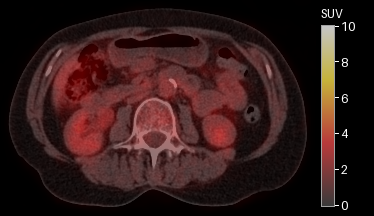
[18F]FDG PET/CT, axial view; fused image.
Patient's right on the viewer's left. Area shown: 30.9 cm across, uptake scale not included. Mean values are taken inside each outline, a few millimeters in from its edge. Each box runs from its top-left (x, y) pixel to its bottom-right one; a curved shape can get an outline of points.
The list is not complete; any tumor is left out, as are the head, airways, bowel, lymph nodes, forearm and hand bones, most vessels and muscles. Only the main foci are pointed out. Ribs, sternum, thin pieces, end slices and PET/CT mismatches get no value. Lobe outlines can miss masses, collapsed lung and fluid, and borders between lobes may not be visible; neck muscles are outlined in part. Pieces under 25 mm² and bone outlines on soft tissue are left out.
The slice passes through the abdomen.
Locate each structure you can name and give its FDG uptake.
Structures:
Left kidney: (203, 115) to (236, 146); SUVmean 2.6
Right kidney: (63, 109) to (102, 154); SUVmean 2.8
Liver: (52, 56) to (76, 106)
Pancreas: (112, 85) to (130, 95)
Stomach: (109, 32) to (208, 66); SUVmean 0.8
Aorta: (158, 78) to (176, 95); SUVmean 2.2
Inferior vena cava: (131, 93) to (144, 100)
Left deep back muscles: (160, 155) to (220, 186); SUVmean 0.9
Right deep back muscles: (86, 153) to (150, 188); SUVmean 0.8
Left psoas: (180, 105) to (197, 141); SUVmean 1.0
Right psoas: (111, 107) to (128, 138); SUVmean 1.1
Vertebra: outline (152, 98) (170, 105) (177, 137) (193, 149) (183, 148) (175, 152) (163, 148) (157, 153) (154, 166) (148, 149) (114, 148) (115, 144) (131, 137) (138, 105); SUVmean 2.0